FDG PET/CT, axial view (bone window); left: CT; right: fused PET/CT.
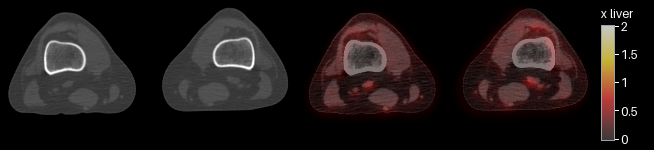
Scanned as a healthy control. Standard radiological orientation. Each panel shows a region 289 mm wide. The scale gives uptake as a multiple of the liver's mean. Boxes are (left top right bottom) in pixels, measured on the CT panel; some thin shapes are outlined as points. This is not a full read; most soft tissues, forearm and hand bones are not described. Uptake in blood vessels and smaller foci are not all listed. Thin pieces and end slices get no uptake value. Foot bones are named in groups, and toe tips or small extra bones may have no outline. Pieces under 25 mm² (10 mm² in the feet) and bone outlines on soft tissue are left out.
Thigh level.
[{"structure": "left femur", "location": "(212 37 255 69)", "uptake": "mean uptake 0.1 times the liver's"}, {"structure": "right femur", "location": "(43 40 86 74)", "uptake": "mean uptake 0.1 times the liver's"}]